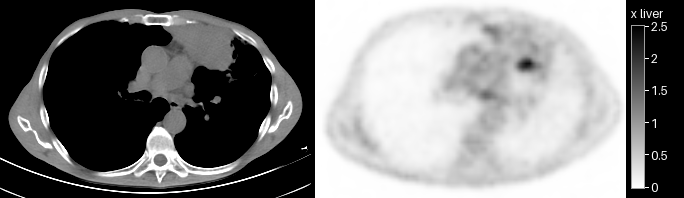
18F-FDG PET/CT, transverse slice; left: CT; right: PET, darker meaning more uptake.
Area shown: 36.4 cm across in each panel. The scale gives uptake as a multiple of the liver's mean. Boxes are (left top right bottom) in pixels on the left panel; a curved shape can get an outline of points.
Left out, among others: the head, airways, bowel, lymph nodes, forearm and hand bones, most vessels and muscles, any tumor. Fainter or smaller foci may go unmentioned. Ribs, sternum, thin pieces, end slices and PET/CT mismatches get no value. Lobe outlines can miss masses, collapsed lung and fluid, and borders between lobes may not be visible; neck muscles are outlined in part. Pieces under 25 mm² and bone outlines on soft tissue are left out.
Thoracic level.
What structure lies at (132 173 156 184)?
Right paraspinal muscles.
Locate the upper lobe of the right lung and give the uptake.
At (44 21 170 164); about 0.1 x liver.
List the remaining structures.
Upper lobe of the left lung: (192 47 270 97) and (233 40 240 57) and (232 69 238 76); about 0.3 x liver
Sternum: (143 15 172 25)
Vertebrae (parts of two levels): outline 156,128 164,130 171,138 172,159 186,175 181,176 170,169 155,168 135,175 135,171 149,157 147,141 and (155 169 165 180)
Aorta: (142 46 167 70) and (163 110 186 134); about 0.8 x liver
Left paraspinal muscles: (164 174 192 185)
Left scapula: (268 102 292 132)
Right ribs: (58 31 76 44) and (39 68 46 87) and (41 109 48 128) and (54 140 70 163) and outline 145,152 147,153 147,158 133,171 117,175 104,174 132,165
Lower lobe of the left lung: (174 88 269 166); about 0.2 x liver
Right scapula: outline 18,117 27,120 38,138 42,142 50,144 52,148 43,146 31,130 23,129 18,122
Pulmonary artery: (151 56 190 91); about 0.8 x liver
Lower lobe of the right lung: outline 156,98 164,99 168,109 151,126 141,155 135,161 110,170 98,170 83,165 110,152 117,145 133,112 143,103 151,103; about 0.2 x liver
Left ribs: (237 33 255 45) and (264 59 274 73) and (270 87 276 104) and (258 118 269 139) and outline 175,152 191,166 205,169 225,165 231,165 231,167 218,173 188,172 174,158
Focal uptake in the chest, left of the midline, next to the upper lobe of the left lung, at (203 58 220 70): up to 2.3 x liver.